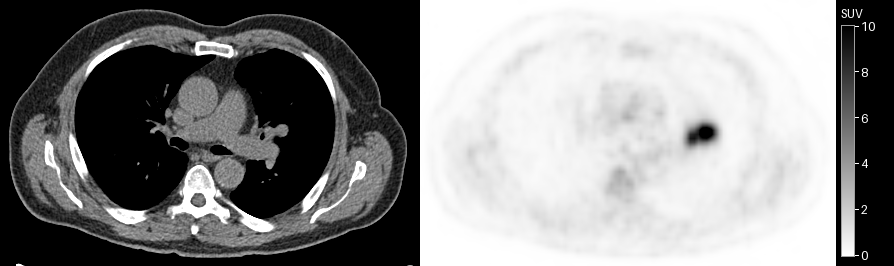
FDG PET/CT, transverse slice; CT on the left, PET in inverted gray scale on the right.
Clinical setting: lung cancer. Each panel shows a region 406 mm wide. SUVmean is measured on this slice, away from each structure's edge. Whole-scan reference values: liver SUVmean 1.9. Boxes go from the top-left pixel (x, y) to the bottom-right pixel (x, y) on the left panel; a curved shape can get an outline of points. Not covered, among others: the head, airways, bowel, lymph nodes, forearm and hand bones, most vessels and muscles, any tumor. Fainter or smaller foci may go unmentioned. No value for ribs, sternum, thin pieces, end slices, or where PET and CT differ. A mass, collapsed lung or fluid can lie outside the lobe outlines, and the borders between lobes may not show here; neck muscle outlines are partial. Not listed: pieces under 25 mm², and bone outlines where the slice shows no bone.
Chest.
Left lower lobe, (231, 133) to (333, 217), SUVmean about 0.5, well below the liver. Right lower lobe, (75, 111) to (187, 209), SUVmean about 0.4, well below the liver. The left upper lobe is at (235, 50) to (333, 143), SUVmean about 0.5, well below the liver. Right upper lobe, (77, 47) to (213, 147), SUVmean about 0.4, well below the liver. The aorta is at (178, 76) to (217, 115) and (214, 158) to (245, 187), SUVmean about 1.3, below the liver. Pulmonary artery (177, 90) to (274, 157): SUVmean about 1.3, below the liver. The left deep back muscles are at (200, 216) to (237, 240), SUVmean about 1.0. Right deep back muscles, (154, 215) to (191, 237), SUVmean about 1.0. Left scapula: outline (357, 162) (364, 164) (364, 175) (352, 182) (347, 194) (342, 200) (319, 214) (311, 222) (310, 220) (316, 211) (333, 205) (346, 193). Right scapula: outline (47, 141) (52, 146) (62, 183) (80, 201) (81, 207) (70, 198) (59, 183) (56, 169) (46, 162) (45, 145). Vertebrae (parts of two levels), (168, 165) to (230, 223) and (192, 224) to (197, 234), SUVmean about 2.5. Right ribs: (86, 44) to (123, 75) and (71, 136) to (86, 178) and (107, 208) to (145, 223). The left ribs are at (305, 54) to (334, 100) and outline (326, 174) (327, 178) (324, 186) (317, 195) (316, 200) (308, 209) (301, 212) (303, 210) (303, 201) (309, 191) and outline (218, 190) (223, 199) (241, 211) (268, 222) (271, 225) (270, 229) (257, 230) (244, 224) (224, 200) (216, 197).
There is a focus of increased uptake in the left lung field, in or next to the left upper lobe (peak over SUV 10, where the scale ends), at (263, 119) to (299, 146).